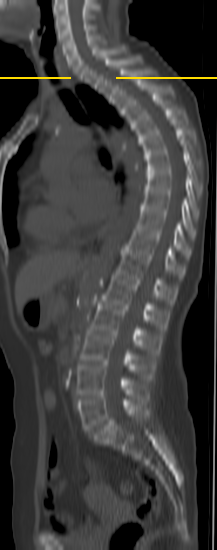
Sagittal CT along the spine; the yellow line, broken over the vertebra, marks the level of the next picture.
The slice is at T1.
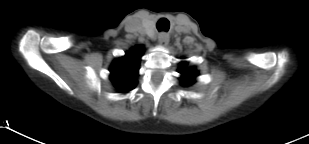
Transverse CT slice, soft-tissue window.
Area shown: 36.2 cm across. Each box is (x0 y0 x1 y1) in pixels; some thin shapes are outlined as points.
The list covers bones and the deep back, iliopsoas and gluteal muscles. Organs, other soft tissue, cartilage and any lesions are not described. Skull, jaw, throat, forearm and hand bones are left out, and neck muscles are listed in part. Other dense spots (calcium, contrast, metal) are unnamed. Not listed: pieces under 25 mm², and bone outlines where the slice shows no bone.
Anatomy:
- Part of C7: (154 47 166 52)
- T1: (145 53 170 68)
- Part of T2: outline 147,70 151,71 148,83 154,88 161,84 166,73 175,81 159,96 155,114 154,97 142,86
- Part of T3: (132 94 141 101) and (171 94 179 100)
- Left rib 1: (186 55 204 63) and (170 56 181 62)
- Left rib 2: (197 75 210 83) and (170 71 179 76)
- Left rib 3: (177 90 203 97)
- Right rib 1: (112 47 123 56) and (143 54 148 59)
- Right rib 2: (101 69 109 78) and (140 67 143 73)
- Right rib 3: (107 88 137 99)
- Left clavicle: (251 54 275 67)
- Right clavicle: (41 38 69 52)
- Right scapula: outline 29,32 40,40 34,54 68,88 29,62 21,49 21,43
- Left paraspinal muscles: (160 91 177 112)
- Right paraspinal muscles: (134 93 151 113)